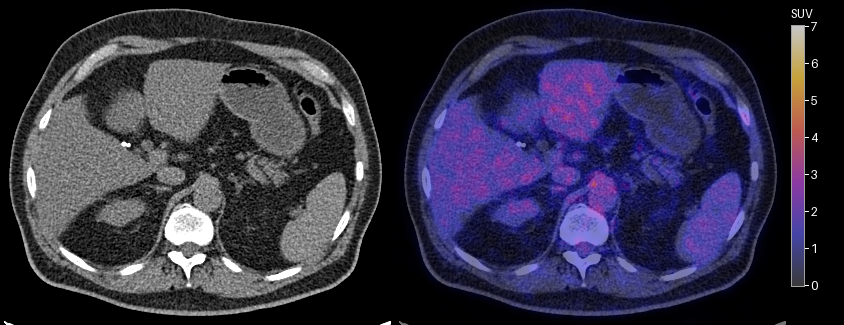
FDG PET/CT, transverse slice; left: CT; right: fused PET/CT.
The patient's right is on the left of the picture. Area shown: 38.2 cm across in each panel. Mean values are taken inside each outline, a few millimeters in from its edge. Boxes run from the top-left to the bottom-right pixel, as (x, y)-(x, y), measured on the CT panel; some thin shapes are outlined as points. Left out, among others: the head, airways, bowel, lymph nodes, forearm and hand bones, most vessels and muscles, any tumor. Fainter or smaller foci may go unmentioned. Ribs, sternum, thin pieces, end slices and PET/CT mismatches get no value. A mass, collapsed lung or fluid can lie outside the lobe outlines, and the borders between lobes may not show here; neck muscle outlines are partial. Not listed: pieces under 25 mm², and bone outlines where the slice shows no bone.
The slice passes through the abdomen.
Left adrenal gland at (227, 173)-(250, 192). The right adrenal gland is at (149, 184)-(170, 192). Right kidney (97, 198)-(145, 226): SUVmean 1.8, similar to the liver. Liver, (35, 96)-(157, 232) and (106, 59)-(226, 141), SUVmean 1.9. Pancreas: (252, 155)-(283, 181). The spleen is at (280, 172)-(347, 261), SUVmean 1.7, similar to the liver. Stomach (217, 65)-(305, 155): SUVmean 0.8, below the liver. Aorta, (194, 176)-(222, 211), SUVmean 2.2, above the liver. Inferior vena cava, (157, 167)-(185, 184), SUVmean 2.0, similar to the liver. Portal and splenic vein, (147, 149)-(168, 163) and (244, 161)-(265, 181), SUVmean 1.4, below the liver. Left deep back muscles, (194, 262)-(256, 294), SUVmean 0.9. Right deep back muscles, (120, 262)-(182, 289), SUVmean 0.9. Vertebrae (parts of two levels): (166, 215)-(213, 245) and (169, 250)-(177, 255) and (171, 253)-(203, 278). Right ribs: (40, 109)-(51, 126) and (27, 167)-(34, 195) and (60, 247)-(93, 269) and (118, 265)-(142, 274). Left ribs: (344, 107)-(354, 124) and (357, 162)-(362, 178) and (334, 212)-(348, 238) and (223, 259)-(240, 271) and (266, 267)-(300, 280).